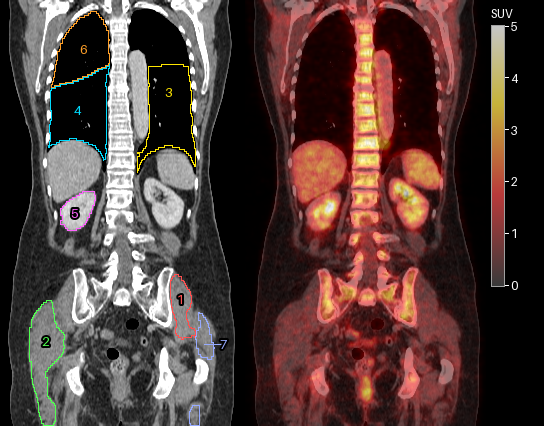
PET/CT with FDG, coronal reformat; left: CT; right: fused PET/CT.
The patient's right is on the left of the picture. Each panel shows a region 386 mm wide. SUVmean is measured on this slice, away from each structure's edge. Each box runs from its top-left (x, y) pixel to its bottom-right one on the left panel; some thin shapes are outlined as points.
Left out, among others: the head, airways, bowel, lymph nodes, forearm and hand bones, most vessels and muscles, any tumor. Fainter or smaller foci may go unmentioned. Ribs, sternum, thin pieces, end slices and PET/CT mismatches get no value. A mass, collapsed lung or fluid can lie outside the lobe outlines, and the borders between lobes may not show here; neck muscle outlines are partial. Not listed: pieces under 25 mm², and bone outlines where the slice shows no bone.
The plane lies in the back part of the trunk.
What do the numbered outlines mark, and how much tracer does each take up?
1: left gluteus medius, SUVmean 0.8
2: right gluteus maximus, SUVmean 0.8
3: left lower lobe, SUVmean 0.5
4: right lower lobe, SUVmean 0.4
5: right kidney, SUVmean 2.8
6: right upper lobe, SUVmean 0.4
7: left gluteus maximus, SUVmean 0.8
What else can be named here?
Left kidney: (143, 176) to (183, 228); SUVmean 2.8
Liver: (48, 141) to (101, 202); SUVmean 2.2
Left upper lobe: (129, 9) to (188, 65); SUVmean 0.4
Spleen: (156, 148) to (194, 189); SUVmean 2.5
Aorta: (128, 51) to (148, 140); SUVmean 1.6
Right gluteus medius: (56, 274) to (73, 327); SUVmean 0.7
Left psoas: outline (137, 195) (144, 208) (147, 222) (141, 219) (141, 214) (138, 209) (137, 201) (135, 200) (137, 198)
Right psoas: (92, 191) to (103, 237)
Left ilium: (151, 266) to (172, 326); SUVmean 2.5
Left hip bone: (153, 347) to (173, 399); SUVmean 1.7
Right ilium: (72, 268) to (91, 322); SUVmean 2.4
Right ischium: (66, 353) to (82, 395); SUVmean 1.6
Sacrum: (87, 278) to (111, 316) and (132, 281) to (156, 316) and (113, 287) to (130, 305); SUVmean 2.2
Right clavicle: (68, 0) to (72, 1)
Left femur: (193, 358) to (207, 384); SUVmean 0.7
Left humerus: (194, 0) to (207, 5)
Right humerus: (35, 0) to (42, 3)
Left scapula: outline (171, 0) (193, 0) (198, 6) (202, 6) (197, 18) (202, 26) (203, 44) (208, 64) (208, 80) (203, 93) (201, 91) (204, 80) (203, 58) (194, 24) (184, 10) (174, 10) (171, 7); SUVmean 1.1
Right scapula: outline (43, 0) (67, 0) (68, 7) (66, 12) (60, 12) (51, 18) (45, 28) (42, 45) (42, 67) (39, 69) (38, 75) (39, 89) (36, 91) (35, 83) (40, 65) (41, 41) (45, 27) (45, 9) (40, 7); SUVmean 0.9
Vertebrae (parts of 18 levels): (104, 0) to (109, 3) and (123, 0) to (127, 1) and (102, 2) to (110, 12) and (119, 2) to (128, 18) and (109, 17) to (115, 18) and (110, 21) to (126, 33) and (111, 34) to (127, 46) and (111, 47) to (127, 59) and (111, 60) to (125, 74) and (109, 75) to (126, 89) and (109, 88) to (127, 102) and (109, 103) to (129, 117) and (109, 118) to (131, 132) and (109, 135) to (133, 149) and (107, 152) to (134, 168) and (106, 171) to (133, 187) and (106, 190) to (131, 207) and (106, 210) to (132, 228) and (104, 233) to (114, 243) and (127, 233) to (153, 241) and (102, 251) to (117, 265) and (132, 251) to (143, 260) and (102, 266) to (116, 277) and (133, 266) to (148, 279); SUVmean 3.2
Right ribs: (71, 4) to (97, 22) and (57, 34) to (61, 40) and (51, 49) to (55, 57) and (48, 64) to (52, 70) and (46, 77) to (50, 83) and (45, 92) to (49, 102) and (46, 111) to (49, 119) and (45, 133) to (48, 144) and (43, 158) to (45, 166) and (48, 186) to (49, 194) and (54, 212) to (56, 219)
Left ribs: outline (137, 2) (145, 2) (149, 6) (157, 6) (158, 8) (161, 8) (167, 16) (165, 16) (162, 12) (159, 12) (155, 8) (136, 7) (135, 4) and (179, 26) to (183, 33) and (186, 39) to (190, 48) and (189, 53) to (193, 61) and (190, 68) to (194, 74) and (191, 81) to (195, 89) and (192, 99) to (195, 112) and (193, 126) to (195, 134) and (196, 150) to (199, 159) and (195, 178) to (197, 189) and (187, 210) to (190, 217)
Increased uptake in or close to the left kidney lies at (151, 186) to (155, 190), (158, 188) to (163, 196) and (166, 197) to (170, 202); brightest of these: peak above SUV 5, the top of the scale. On PET there is increased uptake at (70, 210) to (73, 215) and (79, 201) to (88, 213), in or next to the right kidney (brightest of these: peak above SUV 5, the top of the scale).